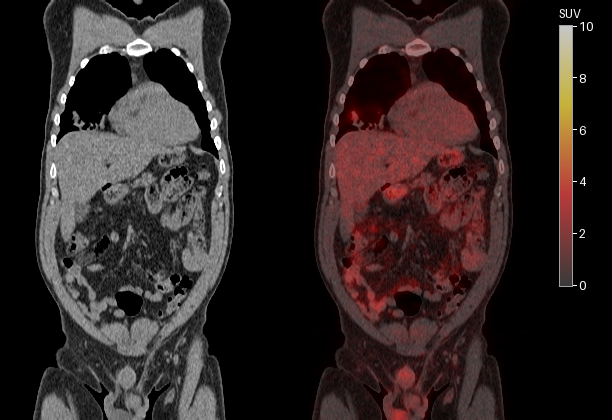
18F-FDG PET/CT, coronal view; CT on the left, PET fused with CT on the right.
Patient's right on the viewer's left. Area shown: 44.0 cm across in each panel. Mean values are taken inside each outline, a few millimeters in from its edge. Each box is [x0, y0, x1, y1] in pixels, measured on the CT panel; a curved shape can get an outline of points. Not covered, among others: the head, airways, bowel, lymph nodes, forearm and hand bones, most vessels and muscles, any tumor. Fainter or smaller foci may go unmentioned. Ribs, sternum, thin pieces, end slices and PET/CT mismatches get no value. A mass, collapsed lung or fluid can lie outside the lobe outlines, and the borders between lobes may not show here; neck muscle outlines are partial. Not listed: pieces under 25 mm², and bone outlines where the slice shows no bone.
The plane lies in the front part of the trunk.
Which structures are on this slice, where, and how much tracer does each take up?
The gallbladder is at [74, 204, 87, 220], SUVmean about 1.1. The liver is at [56, 131, 169, 241], SUVmean about 1.9. The right lower lobe is at [57, 126, 76, 140]. The right middle lobe is at [60, 94, 115, 128], SUVmean about 0.7. Left upper lobe, outline 159,51 167,51 179,58 192,75 195,87 205,105 206,119 209,122 208,132 214,144 216,156 212,151 202,147 201,127 190,107 170,95 170,92 162,83 149,78 144,68 143,60 148,54 152,52 155,54, SUVmean about 0.5. Right upper lobe [68, 54, 130, 96]: SUVmean about 0.5. The pancreas is at [133, 172, 153, 186]. The stomach is at [103, 184, 129, 203] and [158, 150, 184, 166], SUVmean about 2.6; within 1 cm of its outline or inside it: peak SUV 4.2 in this picture. The myocardium is at [162, 101, 198, 141], SUVmean about 1.7. The right atrium is at [110, 97, 125, 126], SUVmean about 1.1. The left ventricle is at [172, 112, 194, 136], SUVmean about 1.9. Right ventricle, [123, 84, 179, 143], SUVmean about 1.5. The portal and splenic vein is at [107, 157, 114, 162]. The sternum is at [126, 39, 150, 55]. The right ribs are at [100, 47, 104, 53] and [81, 60, 87, 68] and [70, 77, 73, 85] and [60, 94, 65, 102] and [55, 114, 59, 125] and [51, 135, 55, 145] and [50, 163, 55, 177]. Left ribs: [171, 49, 178, 55] and [187, 64, 192, 72] and [198, 82, 201, 91] and [206, 101, 210, 111] and [210, 120, 215, 130] and [215, 137, 219, 149] and [220, 159, 224, 171].
A focus of increased uptake lies in the right lung field, in or next to the right middle lobe, at [70, 112, 77, 119]; peak SUV 3.0 in this picture.